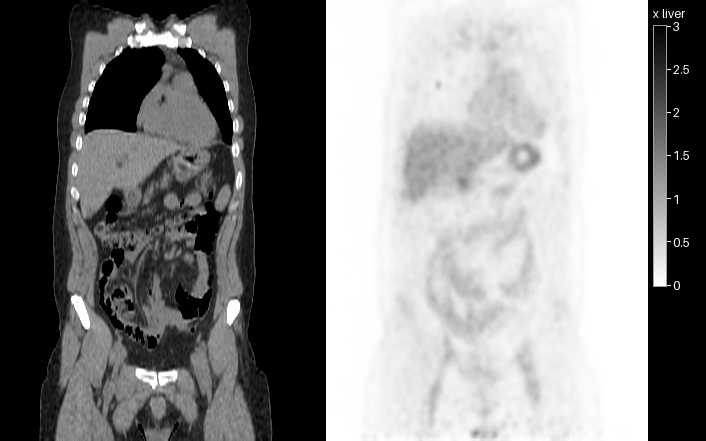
FDG PET/CT, coronal view; left: CT; right: PET, darker meaning more uptake.
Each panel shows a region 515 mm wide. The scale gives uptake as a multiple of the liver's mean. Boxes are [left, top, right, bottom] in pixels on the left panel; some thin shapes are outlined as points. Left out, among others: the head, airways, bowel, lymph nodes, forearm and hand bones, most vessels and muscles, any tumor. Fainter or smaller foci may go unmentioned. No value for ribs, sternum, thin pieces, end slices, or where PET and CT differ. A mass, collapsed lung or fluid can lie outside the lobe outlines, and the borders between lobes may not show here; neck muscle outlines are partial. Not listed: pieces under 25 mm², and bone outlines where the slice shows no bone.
The plane lies in the front part of the trunk.
Gallbladder: [88, 210, 94, 218]. The liver is at [78, 128, 186, 218], here 1.0 times the whole liver's mean. The right middle lobe is at [85, 94, 144, 130], mean uptake 0.3 times the liver's. Left upper lobe, outline 179,47 181,50 184,47 197,50 202,58 207,59 207,62 216,69 218,77 223,84 224,96 227,100 227,108 232,122 230,143 222,137 219,122 214,113 211,112 209,103 204,99 201,91 198,90 194,75 188,68 187,59 178,52, mean uptake 0.3 times the liver's. Right upper lobe, [94, 47, 164, 96], mean uptake 0.3 times the liver's. The pancreas is at [142, 175, 171, 202]. Spleen at [215, 185, 230, 209]. Stomach, [173, 147, 210, 180] and [127, 191, 140, 205], mean uptake 0.8 times the liver's. Myocardium [172, 100, 216, 146]: mean uptake 0.6 times the liver's. Right atrium, [137, 84, 160, 130], mean uptake 0.6 times the liver's. Left ventricle [183, 109, 210, 140]: mean uptake 0.6 times the liver's. Right ventricle, outline 174,81 192,84 197,94 197,99 182,99 173,109 171,124 178,140 173,140 172,137 157,137 157,134 152,133 150,130 154,122 159,118 162,103 167,103 168,100 173,103 174,100 179,99 179,91 176,90, mean uptake 0.6 times the liver's. Aorta: [162, 66, 170, 80] and [165, 91, 170, 96]. The left external iliac or femoral artery is at [196, 347, 210, 384]. The right external iliac or femoral artery is at [116, 338, 120, 349]. Left external iliac or femoral vein at [191, 353, 204, 381]. Right external iliac or femoral vein: [113, 347, 126, 377]. Pulmonary artery: [176, 72, 191, 83]. Right gluteus minimus at [75, 319, 77, 324]. The left iliopsoas is at [209, 310, 232, 374], mean uptake 0.2 times the liver's. Right iliopsoas [84, 316, 114, 387]: mean uptake 0.3 times the liver's. Left ilium [228, 300, 239, 324]: mean uptake 0.4 times the liver's. Left pubic bone, [158, 372, 176, 384], mean uptake 0.5 times the liver's. Right ilium, [72, 294, 88, 327], mean uptake 0.5 times the liver's. The right pubic bone is at [136, 369, 156, 387], mean uptake 0.5 times the liver's. The left clavicle is at [174, 25, 185, 33]. Right clavicle at [135, 25, 145, 33]. Sternum at [141, 31, 177, 46]. The right ribs are at [116, 50, 121, 55] and [100, 66, 104, 74] and [89, 81, 94, 90] and [83, 97, 88, 105] and [80, 113, 85, 124] and [76, 138, 81, 149] and [72, 166, 76, 174] and [71, 188, 78, 196]. Left ribs: [199, 50, 204, 55] and [215, 63, 219, 71] and [223, 81, 228, 90] and [228, 100, 232, 112] and [233, 119, 238, 130] and [233, 144, 238, 155] and [236, 172, 241, 187].